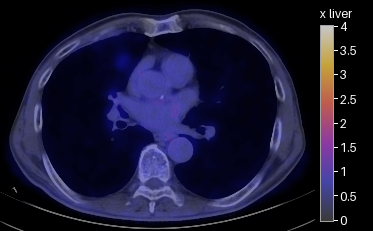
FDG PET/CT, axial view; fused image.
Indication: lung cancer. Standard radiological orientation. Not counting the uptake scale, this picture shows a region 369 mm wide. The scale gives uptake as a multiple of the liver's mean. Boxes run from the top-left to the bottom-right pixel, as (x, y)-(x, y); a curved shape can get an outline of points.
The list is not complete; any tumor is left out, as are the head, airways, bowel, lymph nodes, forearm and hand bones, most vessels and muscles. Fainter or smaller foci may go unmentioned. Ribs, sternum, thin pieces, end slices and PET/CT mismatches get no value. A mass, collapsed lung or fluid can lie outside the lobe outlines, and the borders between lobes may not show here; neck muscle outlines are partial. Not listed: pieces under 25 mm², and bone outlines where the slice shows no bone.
The slice passes through the chest.
Structures:
Left lower lobe: (175, 111)-(274, 198) and (186, 118)-(199, 127); mean uptake 0.2 times the liver's
Right lower lobe: (42, 105)-(151, 196); mean uptake 0.2 times the liver's
Right middle lobe: (64, 69)-(128, 113); mean uptake 0.3 times the liver's
Left upper lobe: (157, 28)-(274, 125); mean uptake 0.2 times the liver's
Right upper lobe: outline (123, 33) (136, 33) (146, 37) (139, 58) (130, 71) (100, 68) (84, 73) (64, 90) (64, 104) (42, 107) (46, 83) (61, 61) (84, 47); mean uptake 0.2 times the liver's
Left atrium: (139, 104)-(177, 127); mean uptake 0.8 times the liver's
Right atrium: (128, 64)-(141, 82)
Aorta: (138, 70)-(167, 98) and (168, 137)-(192, 163); mean uptake 0.7 times the liver's
Junction of the right ventricular outflow tract and the main pulmonary artery: (162, 53)-(191, 86); mean uptake 0.7 times the liver's
Pulmonary artery: (209, 129)-(213, 134)
Left deep back muscles: (156, 200)-(195, 216); mean uptake 0.4 times the liver's
Right deep back muscles: (113, 198)-(147, 214); mean uptake 0.4 times the liver's
Sternum: (147, 18)-(179, 35)
Vertebrae (parts of two levels): (139, 146)-(169, 181) and (134, 187)-(182, 205) and (150, 200)-(154, 211); mean uptake 0.7 times the liver's
Right ribs: (57, 43)-(74, 56) and (39, 69)-(50, 87) and (35, 106)-(41, 132) and outline (46, 158) (58, 177) (79, 202) (68, 197) (54, 183) (45, 167) (44, 159)
Left ribs: (253, 42)-(271, 61) and (275, 80)-(284, 100) and (270, 122)-(280, 150) and outline (254, 179) (256, 183) (258, 182) (256, 186) (239, 201) (226, 206) (211, 205) (216, 200) (241, 190)